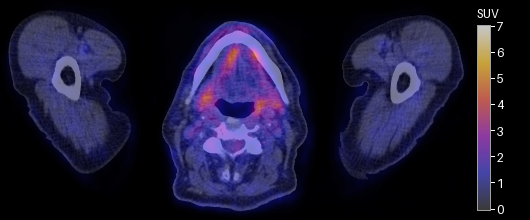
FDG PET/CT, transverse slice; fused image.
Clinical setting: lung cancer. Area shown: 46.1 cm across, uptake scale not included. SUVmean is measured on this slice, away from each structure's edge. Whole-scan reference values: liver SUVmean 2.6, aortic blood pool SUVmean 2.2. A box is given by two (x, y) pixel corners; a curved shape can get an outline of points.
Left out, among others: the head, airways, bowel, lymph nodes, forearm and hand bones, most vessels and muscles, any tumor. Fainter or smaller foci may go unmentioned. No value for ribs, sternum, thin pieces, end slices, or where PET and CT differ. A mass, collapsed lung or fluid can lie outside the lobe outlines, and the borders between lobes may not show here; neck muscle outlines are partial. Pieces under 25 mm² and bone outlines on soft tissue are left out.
Level of the upper cervical spine.
Anatomy and uptake:
- Left humerus: (391, 61)-(419, 103); mean SUV 0.5
- Right humerus: (52, 55)-(80, 100); mean SUV 0.5
- Cervical vertebrae (parts of two levels): (229, 117)-(235, 123) and outline (221, 124) (224, 124) (230, 133) (236, 132) (242, 125) (250, 130) (257, 126) (256, 130) (246, 134) (258, 140) (260, 151) (255, 153) (247, 147) (244, 138) (220, 137) (215, 129) and (204, 137)-(220, 152) and (213, 150)-(225, 156) and (222, 167)-(229, 179) and (233, 173)-(238, 179)
There is a focus of increased uptake at the level of the upper neck, over 4 cm in front of the spine, near the midline (SUV up to 4.7 here), at (227, 49)-(237, 66). Focal uptake at the level of the upper neck, right of the midline, in front of the spine, at (202, 92)-(211, 104): SUV up to 4.5 here. A focus of increased uptake lies at the level of the upper neck, over 4 cm in front of the spine, at (252, 52)-(257, 59); SUV up to 4.3 here. Focal uptake at the level of the upper neck, left of the midline, in front of the spine, at (256, 100)-(265, 112): SUV up to 4.2 here.